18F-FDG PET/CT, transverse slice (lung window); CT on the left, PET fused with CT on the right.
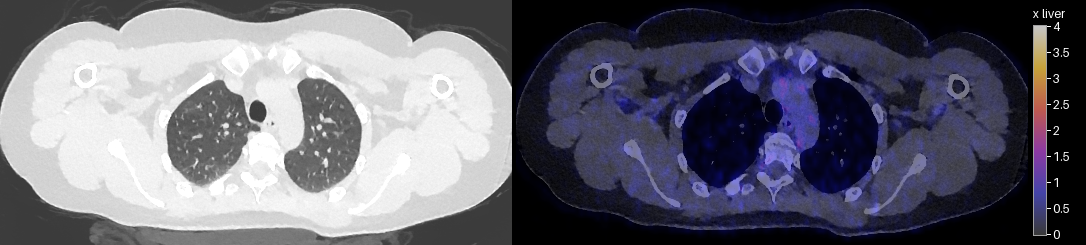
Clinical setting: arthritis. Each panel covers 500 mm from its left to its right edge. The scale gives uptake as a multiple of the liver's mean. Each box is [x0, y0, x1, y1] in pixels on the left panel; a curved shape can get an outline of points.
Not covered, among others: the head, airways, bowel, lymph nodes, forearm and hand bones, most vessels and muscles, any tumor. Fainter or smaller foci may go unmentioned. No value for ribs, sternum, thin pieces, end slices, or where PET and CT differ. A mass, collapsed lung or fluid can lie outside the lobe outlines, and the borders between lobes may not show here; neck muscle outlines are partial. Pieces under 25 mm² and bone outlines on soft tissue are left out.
Chest.
Left lower lobe: [287, 172, 314, 193]. Left upper lobe, [284, 77, 361, 193], mean uptake 0.2 times the liver's. Right upper lobe [166, 78, 258, 186]: mean uptake 0.2 times the liver's. The aorta is at [259, 81, 303, 148], mean uptake 0.7 times the liver's. Left deep back muscles [263, 186, 291, 208]: mean uptake 0.4 times the liver's. Right deep back muscles [223, 186, 253, 208]: mean uptake 0.3 times the liver's. Left clavicle: [282, 48, 300, 71]. Right clavicle, [222, 48, 248, 74], mean uptake 0.6 times the liver's. Left humerus, [431, 74, 453, 99], mean uptake 0.2 times the liver's. Right humerus, [73, 62, 95, 87], mean uptake 0.2 times the liver's. Left scapula: outline 404,154 410,160 406,171 394,176 386,184 380,196 366,208 358,213 350,213 350,210 355,207 366,206 379,193 385,181 393,173 399,158. Right scapula: outline 113,140 119,141 122,146 126,160 142,190 149,197 162,201 162,206 150,202 136,186 129,167 109,153 107,146. Sternum at [269, 47, 281, 56] and [250, 47, 258, 57]. Vertebrae (parts of three levels), [255, 134, 277, 145] and [249, 141, 278, 168] and [241, 174, 251, 177] and outline 241,177 251,178 253,183 272,177 275,178 275,182 261,192 258,202 250,186 and [226, 184, 238, 194], mean uptake 0.8 times the liver's. The right ribs are at [188, 73, 213, 92] and [158, 110, 170, 126] and [161, 153, 170, 171] and [208, 177, 227, 194] and [177, 183, 191, 195]. Left ribs at [306, 66, 333, 81] and [355, 104, 367, 121] and [277, 154, 284, 168] and [357, 156, 365, 172] and [329, 187, 345, 200].